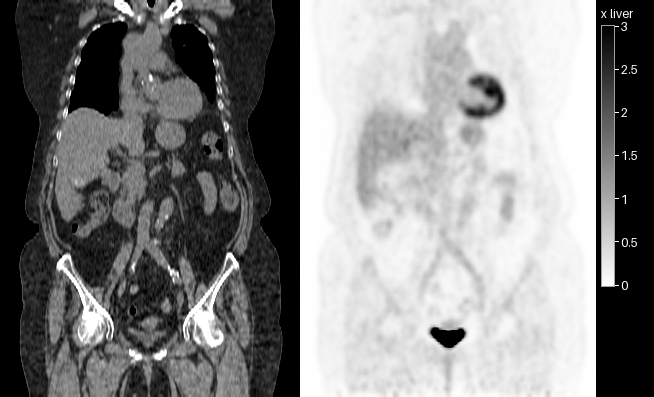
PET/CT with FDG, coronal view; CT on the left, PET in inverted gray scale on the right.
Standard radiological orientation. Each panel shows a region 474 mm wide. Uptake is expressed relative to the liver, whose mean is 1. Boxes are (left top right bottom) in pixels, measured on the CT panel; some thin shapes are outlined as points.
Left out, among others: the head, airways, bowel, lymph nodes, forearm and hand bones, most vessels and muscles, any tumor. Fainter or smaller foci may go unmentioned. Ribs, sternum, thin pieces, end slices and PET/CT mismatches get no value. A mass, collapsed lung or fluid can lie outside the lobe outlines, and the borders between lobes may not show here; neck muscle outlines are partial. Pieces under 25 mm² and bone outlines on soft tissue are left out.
The plane lies in the middle of the trunk.
Urinary bladder, (130 328 165 343), peak over 3 x liver, where the scale ends. The gallbladder is at (97 169 102 177). Liver (55 106 144 221): here 1.0 times the whole liver's mean. The right lower lobe is at (69 94 114 115). Right middle lobe, (73 59 118 108), mean uptake 0.3 times the liver's. Left upper lobe, (171 25 214 102), mean uptake 0.3 times the liver's. Right upper lobe (81 22 126 65): mean uptake 0.3 times the liver's. Pancreas, (120 159 144 199) and (172 159 185 174), mean uptake 0.7 times the liver's. Stomach, (155 122 185 149), mean uptake 0.9 times the liver's. Left thyroid lobe: (152 0 162 12). The right thyroid lobe is at (138 0 148 12). The myocardium is at outline 169,78 189,78 190,81 197,84 202,97 202,108 198,115 194,115 193,118 178,118 177,121 176,118 175,121 174,118 160,118 159,115 155,115 155,103 162,109 163,113 171,113 172,116 184,116 185,113 192,113 193,109 196,108 196,94 190,84 171,83 170,87 164,87 163,81 168,81, peak uptake 2.9 times the liver's mean. Right atrium (120 78 148 115): mean uptake 0.8 times the liver's. Left ventricle, (152 84 196 115), mean uptake 1.3 times the liver's. Aorta, (133 31 161 90) and (156 197 173 227), mean uptake 0.8 times the liver's. The left iliac artery is at outline 166,266 169,266 169,268 173,269 174,272 178,272 181,281 180,287 178,283 174,283 169,269 166,268. Right iliac artery: (129 263 135 271). The left iliac vein is at (146 244 166 268). Left external iliac vein: (177 291 183 305). Right common iliac vein at (132 241 143 262). The right iliac vein is at (118 281 125 296). The inferior vena cava is at (137 197 151 237) and (123 113 142 127), mean uptake 0.8 times the liver's. The portal and splenic vein is at outline 112,144 117,144 118,149 121,150 121,152 124,153 125,156 130,156 131,159 135,159 135,162 132,162 131,165 129,165 129,163 126,162 126,159 123,158 122,155 119,155 119,153 116,152 115,149 112,149. Pulmonary artery (149 53 165 71): mean uptake 0.8 times the liver's. Left gluteus medius (229 269 246 324): mean uptake 0.3 times the liver's. The right gluteus medius is at (48 275 66 330), mean uptake 0.3 times the liver's. Left gluteus minimus (215 288 229 327): mean uptake 0.3 times the liver's. Right gluteus minimus (65 281 80 327): mean uptake 0.3 times the liver's. Left iliopsoas, outline 181,259 187,259 196,288 199,287 199,284 206,284 207,281 210,281 215,272 220,272 212,287 203,294 192,308 189,308 188,297 182,283 and (212 353 218 362), mean uptake 0.3 times the liver's. Right iliopsoas, outline 125,244 129,244 129,252 121,277 118,278 113,290 110,291 107,308 100,308 92,294 84,287 83,281 86,284 90,284 91,288 105,288 117,253 and (78 347 85 358), mean uptake 0.4 times the liver's. The left ilium and acetabulum are at outline 227,253 231,253 235,262 238,263 238,268 233,268 223,278 215,294 211,306 214,318 202,318 195,327 189,327 188,340 185,340 182,333 182,325 191,309 198,305 202,297 211,290 215,281 220,277, mean uptake 0.5 times the liver's. Left pubic bone at (154 350 165 358). Right ilium and acetabulum, outline 64,253 69,253 73,271 85,290 91,294 97,305 101,309 105,309 107,315 110,316 114,334 114,337 111,337 110,340 106,337 105,327 100,327 94,321 86,321 85,318 82,318 84,303 78,288 75,287 75,284 67,274 56,268 59,259 62,258, mean uptake 0.5 times the liver's. The right pubic bone is at (129 350 141 362). Left clavicle at (161 0 181 21). Right clavicle at (115 0 132 15) and (138 16 140 21). The left femur is at (193 319 222 346), mean uptake 0.2 times the liver's. Right femur (78 319 102 343): mean uptake 0.3 times the liver's. The right ribs are at (113 16 121 21) and (93 25 99 30) and (80 41 85 46) and (75 56 80 65) and (70 75 74 83) and (66 91 70 99) and (63 106 67 118) and (57 131 60 140) and (53 156 56 165). Left ribs: (198 28 204 33) and (209 41 213 49) and (213 56 217 65) and (216 72 220 83) and (218 84 221 93) and (218 97 222 108) and (223 122 228 130) and (229 147 232 155).